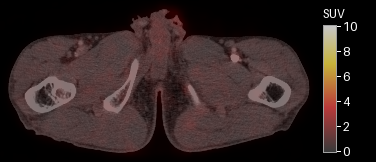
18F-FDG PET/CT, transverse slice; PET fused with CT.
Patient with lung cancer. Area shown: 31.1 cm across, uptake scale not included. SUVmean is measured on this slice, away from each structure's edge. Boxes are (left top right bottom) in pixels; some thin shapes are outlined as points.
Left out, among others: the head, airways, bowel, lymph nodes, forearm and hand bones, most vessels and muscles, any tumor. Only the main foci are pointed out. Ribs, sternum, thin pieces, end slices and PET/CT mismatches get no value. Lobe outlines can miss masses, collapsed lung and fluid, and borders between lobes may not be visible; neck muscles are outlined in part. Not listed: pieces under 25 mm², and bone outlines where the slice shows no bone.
The slice passes through the pelvis.
Structures:
- Left gluteus maximus: (178 108 276 144); SUVmean 0.6
- Right gluteus maximus: (43 108 139 143); SUVmean 0.6
- Left ischium: (188 84 200 106)
- Right inferior pubic (ischiopubic) ramus and ischium: outline 135,58 139,59 139,66 127,100 117,112 104,109 104,98 128,80; SUVmean 0.8
- Left femur: (248 76 290 107); SUVmean 0.4
- Right femur: (25 76 75 112); SUVmean 0.5